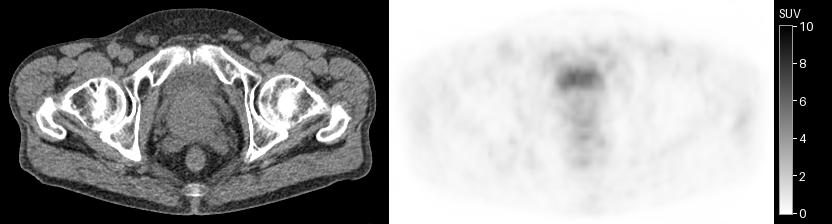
18F-FDG PET/CT, axial view; left: CT; right: PET, darker meaning more uptake.
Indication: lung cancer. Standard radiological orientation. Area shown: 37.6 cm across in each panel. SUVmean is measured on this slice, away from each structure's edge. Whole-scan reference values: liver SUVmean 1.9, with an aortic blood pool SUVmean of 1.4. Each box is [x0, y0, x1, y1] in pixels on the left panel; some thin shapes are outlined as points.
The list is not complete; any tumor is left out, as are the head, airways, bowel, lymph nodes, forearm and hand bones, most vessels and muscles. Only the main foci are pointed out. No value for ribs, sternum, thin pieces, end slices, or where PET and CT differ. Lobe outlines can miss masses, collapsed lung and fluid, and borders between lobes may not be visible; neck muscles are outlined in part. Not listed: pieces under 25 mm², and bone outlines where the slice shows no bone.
Pelvic level.
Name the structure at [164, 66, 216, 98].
Urinary bladder, peak SUV 6.2 in this picture.
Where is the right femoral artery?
At [108, 43, 119, 56].
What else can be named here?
Right femoral vein: [118, 47, 133, 62]
Left femoral vein: [251, 46, 267, 60]
Left gluteus maximus: outline 348,141 354,141 359,149 359,157 351,167 315,174 237,199 217,200 212,196 212,191 221,181 294,158 330,151; SUVmean 0.4
Right gluteus maximus: outline 32,140 58,151 90,158 112,171 162,181 173,192 173,200 157,202 87,180 48,173 37,167 29,156; SUVmean 0.4
Right hip bone: outline 171,46 184,47 188,52 187,60 159,85 145,82 137,87 140,104 137,148 140,157 139,160 128,159 101,139 100,129 131,114 132,100 126,90 125,78 131,77 161,49; SUVmean 1.1
Right iliopsoas: [77, 52, 110, 73]; SUVmean 0.6
Coccyx or lowest sacrum: [188, 184, 199, 196]
Left femur: [259, 74, 349, 141]; SUVmean 0.4
Right gluteus medius: [17, 89, 36, 123]; SUVmean 0.7
Left hip bone: outline 203,44 222,47 229,57 259,75 260,80 253,91 254,110 287,128 284,139 250,162 246,160 251,137 245,87 237,80 223,82 208,66 194,63 192,55; SUVmean 0.8
Right femur: [36, 77, 125, 138]; SUVmean 0.5
Left femoral artery: [268, 41, 281, 54]
Left iliopsoas: [275, 51, 307, 71]; SUVmean 0.7